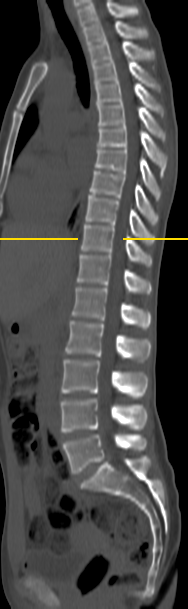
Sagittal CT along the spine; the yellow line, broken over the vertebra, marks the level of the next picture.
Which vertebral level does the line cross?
The slice is at T11.
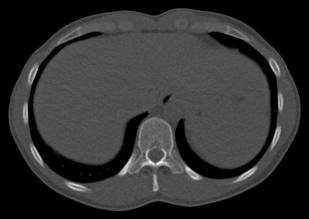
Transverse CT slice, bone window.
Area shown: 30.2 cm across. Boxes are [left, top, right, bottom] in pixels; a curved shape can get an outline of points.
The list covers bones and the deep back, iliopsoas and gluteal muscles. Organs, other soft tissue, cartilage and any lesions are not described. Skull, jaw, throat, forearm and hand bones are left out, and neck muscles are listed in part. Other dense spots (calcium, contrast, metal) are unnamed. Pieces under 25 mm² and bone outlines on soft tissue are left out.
[{"structure": "part of T10", "location": "[153, 175, 158, 190]"}, {"structure": "T11 vertebra", "location": "[128, 117, 182, 173]"}, {"structure": "left 6th rib", "location": "[225, 26, 246, 39]"}, {"structure": "left 7th rib", "location": "[268, 57, 279, 74]"}, {"structure": "left 8th rib", "location": "[277, 92, 282, 110]"}, {"structure": "left 9th rib", "location": "[271, 124, 279, 148]"}, {"structure": "left 10th rib", "location": "[234, 166, 256, 182]"}, {"structure": "left 11th rib", "location": "[173, 151, 202, 179]"}, {"structure": "right 6th rib", "location": "[60, 27, 79, 42]"}, {"structure": "right 7th rib", "location": "[28, 64, 38, 83]"}, {"structure": "right 8th rib", "location": "[23, 101, 27, 122]"}, {"structure": "right 9th rib", "location": "[29, 143, 42, 165]"}, {"structure": "right 10th rib", "location": "[65, 181, 89, 191]"}, {"structure": "right 11th rib", "location": "[117, 150, 138, 176]"}, {"structure": "left deep back muscles", "location": "[160, 172, 212, 196]"}, {"structure": "right deep back muscles", "location": "[102, 172, 152, 199]"}]